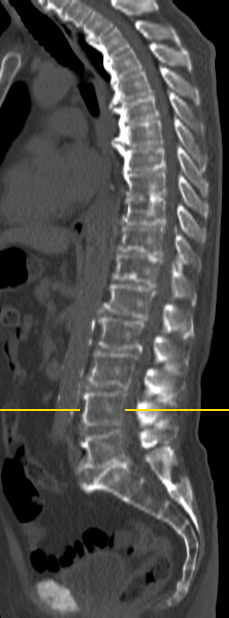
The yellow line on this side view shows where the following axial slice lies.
Level: L4.
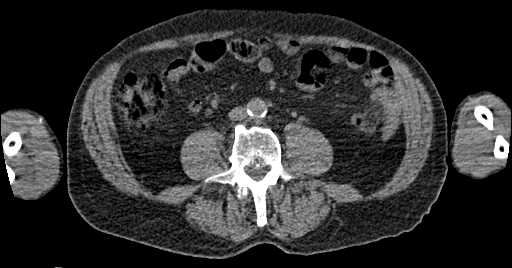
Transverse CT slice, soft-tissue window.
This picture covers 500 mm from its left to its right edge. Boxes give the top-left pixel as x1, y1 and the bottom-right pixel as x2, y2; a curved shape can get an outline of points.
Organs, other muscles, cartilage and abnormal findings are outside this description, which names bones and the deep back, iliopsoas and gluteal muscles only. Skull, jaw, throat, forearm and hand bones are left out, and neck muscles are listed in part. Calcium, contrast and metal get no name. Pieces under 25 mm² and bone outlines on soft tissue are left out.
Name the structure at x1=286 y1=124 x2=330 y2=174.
Left psoas muscle.
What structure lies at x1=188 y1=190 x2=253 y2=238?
Right paraspinal muscles.
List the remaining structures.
L4: outline 238,126 248,130 252,127 271,130 279,142 279,165 291,176 284,180 278,175 276,181 265,189 265,223 262,225 258,225 254,193 247,185 238,185 237,181 233,185 206,181 231,169 235,127
Right psoas muscle: x1=183 y1=129 x2=222 y2=177
Left paraspinal muscles: x1=269 y1=187 x2=325 y2=237